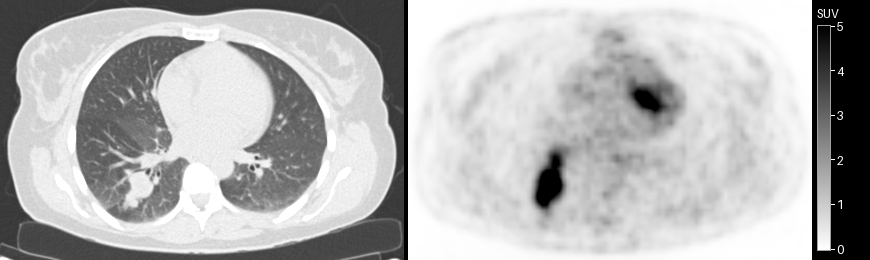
PET/CT with FDG, axial slice (lung window); CT on the left, PET in inverted gray scale on the right.
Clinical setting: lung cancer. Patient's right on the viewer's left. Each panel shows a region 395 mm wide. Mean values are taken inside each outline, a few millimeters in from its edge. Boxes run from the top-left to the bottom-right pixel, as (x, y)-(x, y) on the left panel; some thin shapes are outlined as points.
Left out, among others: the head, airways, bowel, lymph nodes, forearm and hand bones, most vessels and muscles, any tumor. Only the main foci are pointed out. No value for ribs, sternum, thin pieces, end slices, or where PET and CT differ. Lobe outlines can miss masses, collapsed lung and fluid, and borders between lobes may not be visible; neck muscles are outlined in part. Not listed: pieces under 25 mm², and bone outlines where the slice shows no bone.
Thoracic level.
[{"structure": "left lower lobe", "location": "(220, 145)-(322, 212)", "uptake": "SUVmean 0.9"}, {"structure": "right lower lobe", "location": "(76, 118)-(188, 223)", "uptake": "SUVmean 0.8"}, {"structure": "right middle lobe", "location": "(79, 36)-(204, 129)", "uptake": "SUVmean 0.6"}, {"structure": "left upper lobe", "location": "(228, 41)-(327, 154)", "uptake": "SUVmean 0.6"}, {"structure": "myocardium", "location": "(223, 76)-(268, 129)", "uptake": "SUVmean 3.7"}, {"structure": "left atrium", "location": "(177, 113)-(239, 152)", "uptake": "SUVmean 1.7"}, {"structure": "right atrium", "location": "(159, 72)-(193, 120)", "uptake": "SUVmean 1.6"}, {"structure": "left ventricle", "location": "(219, 93)-(236, 114)"}, {"structure": "right ventricle", "location": "(189, 50)-(252, 87)", "uptake": "SUVmean 1.8"}, {"structure": "aorta", "location": "(211, 155)-(233, 177) and (196, 88)-(215, 112)", "uptake": "SUVmean 1.6"}, {"structure": "left deep back muscles", "location": "(206, 212)-(242, 235)", "uptake": "SUVmean 0.7"}, {"structure": "right deep back muscles", "location": "(165, 215)-(198, 237)", "uptake": "SUVmean 1.0"}, {"structure": "left scapula", "location": "(303, 168)-(350, 220)"}, {"structure": "right scapula", "location": "(55, 175)-(87, 216)"}, {"structure": "sternum", "location": "(183, 28)-(217, 40)"}, {"structure": "vertebrae (parts of two levels)", "location": "(186, 164)-(210, 177) and (197, 188)-(208, 192) and (206, 198)-(216, 206) and (185, 201)-(195, 208) and (185, 204)-(221, 229)"}, {"structure": "right ribs", "location": "(82, 55)-(108, 91) and (68, 127)-(75, 152) and (74, 168)-(85, 194) and (155, 192)-(185, 224) and (94, 205)-(124, 229)"}, {"structure": "left ribs", "location": "(256, 42)-(275, 54) and (317, 95)-(329, 117) and (328, 132)-(335, 151) and (317, 162)-(327, 186) and (215, 188)-(237, 210) and (274, 198)-(305, 223)"}]
Increased uptake in the right lung field, in or next to the right lower lobe covers (127, 151)-(155, 208) (peak above SUV 5, the top of the scale).